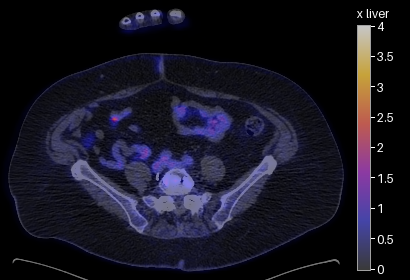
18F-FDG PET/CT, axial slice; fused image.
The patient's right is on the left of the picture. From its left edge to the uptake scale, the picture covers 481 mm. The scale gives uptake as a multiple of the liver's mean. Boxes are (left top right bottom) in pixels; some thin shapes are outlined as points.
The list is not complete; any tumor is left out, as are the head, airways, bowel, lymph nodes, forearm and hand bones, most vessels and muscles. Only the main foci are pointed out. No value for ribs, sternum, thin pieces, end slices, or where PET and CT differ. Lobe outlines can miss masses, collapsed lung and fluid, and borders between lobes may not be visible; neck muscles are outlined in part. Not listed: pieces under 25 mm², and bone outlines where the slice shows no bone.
Lower abdomen, at the iliac crests.
Left common iliac artery at (182 155 193 164). Right common iliac artery at (160 149 171 159). Left common iliac vein: (163 159 185 167). The right common iliac vein is at (151 160 163 173). Left deep back muscles (185 215 211 236): mean uptake 0.3 times the liver's. Right deep back muscles (149 213 177 237): mean uptake 0.2 times the liver's. Left gluteus medius outline 263,178 266,180 265,186 250,207 241,213 233,212 244,194: mean uptake 0.2 times the liver's. Right gluteus medius outline 82,182 91,183 120,205 125,218 119,218 107,210 82,187: mean uptake 0.2 times the liver's. Left psoas (201 156 223 179): mean uptake 0.2 times the liver's. The right psoas is at (126 163 150 187), mean uptake 0.2 times the liver's. Right iliacus: (103 177 124 191). Left ilium, outline 269,155 273,157 276,164 271,173 264,174 242,194 232,206 230,219 218,229 212,219 221,207 221,197 237,188 264,157, mean uptake 0.4 times the liver's. The right ilium is at outline 79,159 84,160 108,185 134,201 135,209 147,222 141,233 129,223 122,206 110,195 91,181 77,179 72,175 71,167, mean uptake 0.4 times the liver's. The sacrum is at (142 196 173 209) and (185 192 211 205), mean uptake 0.4 times the liver's. Vertebra, (159 168 193 193) and (185 202 198 211) and (158 206 171 212), mean uptake 0.7 times the liver's.